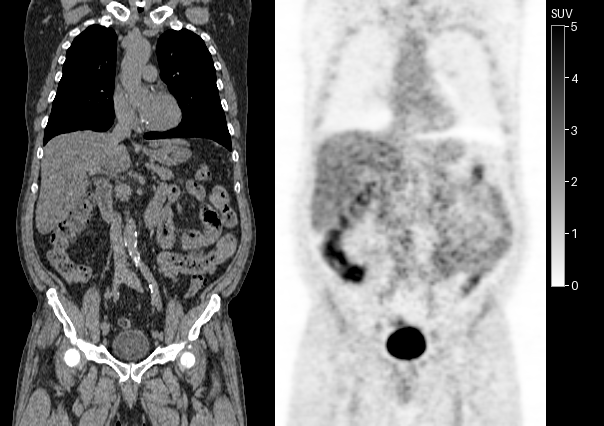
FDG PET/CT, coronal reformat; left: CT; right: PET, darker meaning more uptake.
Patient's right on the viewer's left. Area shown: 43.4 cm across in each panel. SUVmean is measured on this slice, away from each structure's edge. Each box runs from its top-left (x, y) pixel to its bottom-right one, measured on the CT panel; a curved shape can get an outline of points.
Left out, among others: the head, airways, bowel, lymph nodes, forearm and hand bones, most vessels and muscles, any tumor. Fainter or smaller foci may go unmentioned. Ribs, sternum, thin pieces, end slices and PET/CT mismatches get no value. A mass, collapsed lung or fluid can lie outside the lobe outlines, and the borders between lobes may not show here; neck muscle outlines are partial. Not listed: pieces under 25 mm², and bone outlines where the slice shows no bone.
The plane lies in the middle of the trunk.
Outlined structures:
Urinary bladder: (112, 330) to (148, 359); peak over SUV 5, where the scale ends
Liver: (35, 131) to (130, 234) and (148, 139) to (178, 145); SUVmean about 2.3
Left lower lobe: (144, 118) to (230, 149); SUVmean about 0.1
Right lower lobe: (43, 113) to (112, 144); SUVmean about 0.3
Right middle lobe: (51, 84) to (113, 117); SUVmean about 0.4
Left upper lobe: (156, 30) to (225, 123); SUVmean about 0.4
Right upper lobe: (58, 24) to (116, 89); SUVmean about 0.4
Pancreas: (146, 163) to (172, 179) and (115, 182) to (130, 200); SUVmean about 2.0
Stomach: (145, 141) to (191, 164); SUVmean about 1.7
Myocardium: outline (157, 92) (168, 92) (178, 99) (183, 111) (183, 117) (178, 127) (164, 132) (157, 132) (144, 127) (144, 124) (147, 124) (148, 126) (164, 128) (172, 124) (175, 119) (176, 109) (174, 105) (167, 98) (156, 97); SUVmean about 0.9
Left atrium: (142, 109) to (146, 119)
Right atrium: (112, 90) to (136, 127); SUVmean about 1.7
Left ventricle: (143, 98) to (175, 127); SUVmean about 1.5
Aorta: (120, 39) to (150, 102) and (123, 218) to (141, 264); SUVmean about 1.9
Left iliac artery: outline (140, 263) (149, 268) (155, 280) (160, 309) (157, 309) (151, 299) (149, 283) (140, 271) and (153, 330) to (159, 339); SUVmean about 1.6
Right iliac artery: (105, 291) to (111, 297)
Left common iliac vein: (126, 272) to (141, 290)
Left external iliac or femoral vein: (159, 332) to (162, 341)
Right common iliac vein: (112, 270) to (125, 290)
Right iliac vein: (102, 325) to (108, 335)
Inferior vena cava: (111, 214) to (127, 269) and (111, 122) to (130, 144); SUVmean about 1.6
Portal and splenic vein: (85, 167) to (116, 175) and (151, 175) to (155, 179)
Pulmonary artery: (142, 66) to (156, 82); SUVmean about 1.8
Left gluteus minimus: (204, 328) to (214, 344)
Right gluteus minimus: (48, 313) to (57, 333)
Left iliopsoas: (165, 298) to (208, 341) and (187, 362) to (204, 386); SUVmean about 0.8
Right iliopsoas: (60, 291) to (97, 341) and (58, 370) to (75, 389); SUVmean about 0.8
Left hip bone: outline (172, 343) (180, 345) (173, 359) (167, 359) (162, 363) (153, 363) (141, 373) (138, 382) (135, 382) (131, 376) (132, 364) (141, 362) (149, 357) (156, 347) (161, 349); SUVmean about 1.3
Left ilium: outline (212, 295) (218, 297) (218, 309) (212, 313) (208, 320) (200, 325) (197, 337) (189, 339) (191, 328) (206, 311); SUVmean about 1.6
Right ilium, acetabulum and pubic bone: outline (51, 287) (53, 287) (59, 303) (73, 327) (75, 332) (73, 337) (85, 343) (91, 343) (95, 347) (103, 345) (111, 357) (123, 364) (127, 364) (128, 376) (125, 380) (121, 380) (119, 373) (108, 363) (103, 361) (101, 363) (87, 357) (84, 351) (79, 348) (78, 343) (73, 342) (70, 337) (65, 335) (62, 321) (48, 303) (46, 293); SUVmean about 1.4
Left clavicle: (150, 6) to (171, 23); SUVmean about 1.3
Right clavicle: (107, 2) to (128, 20); SUVmean about 1.0
Left femur: (180, 351) to (194, 367)
Right femur: (63, 347) to (79, 367)
Right ribs: (99, 17) to (109, 23) and (84, 21) to (92, 25) and (70, 30) to (78, 35) and (62, 41) to (69, 48) and (58, 56) to (64, 63) and (55, 73) to (61, 82) and (48, 92) to (54, 102) and (42, 116) to (47, 127) and (37, 146) to (41, 157) and (31, 184) to (36, 190)
Left ribs: (176, 21) to (181, 29) and (186, 24) to (194, 31) and (201, 34) to (208, 40) and (208, 47) to (214, 53) and (214, 62) to (219, 70) and (217, 81) to (222, 89) and (221, 99) to (227, 110) and (228, 124) to (232, 134) and (233, 150) to (237, 160) and (234, 182) to (238, 192)
There is increased uptake outside the named organs at (51, 231) to (88, 280) (peak over SUV 5, where the scale ends). Uptake is also increased at (68, 220) to (70, 222) (peak SUV 4.1 in this picture).